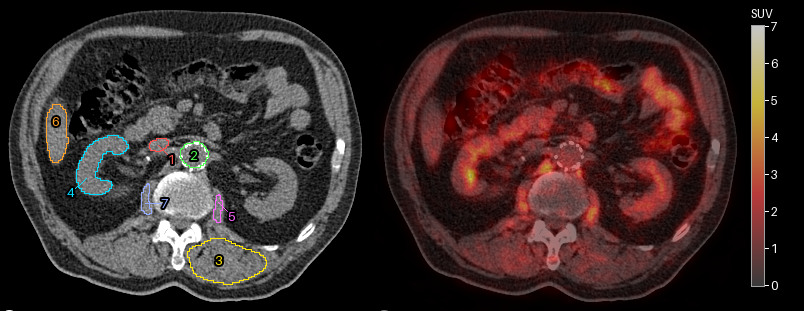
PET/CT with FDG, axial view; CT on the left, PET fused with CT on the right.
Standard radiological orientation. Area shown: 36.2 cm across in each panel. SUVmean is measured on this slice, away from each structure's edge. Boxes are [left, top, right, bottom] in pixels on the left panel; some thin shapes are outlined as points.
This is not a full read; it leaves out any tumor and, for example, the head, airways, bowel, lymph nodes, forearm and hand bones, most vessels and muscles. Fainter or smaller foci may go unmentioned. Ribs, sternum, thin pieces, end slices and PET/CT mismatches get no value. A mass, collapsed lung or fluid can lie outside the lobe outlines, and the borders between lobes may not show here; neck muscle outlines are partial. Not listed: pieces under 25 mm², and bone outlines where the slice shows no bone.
Abdomen.
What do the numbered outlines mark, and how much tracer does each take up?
1: inferior vena cava
2: aorta, SUVmean about 1.5
3: left deep back muscles, SUVmean about 0.9
4: right kidney, SUVmean about 2.3
5: left psoas
6: liver
7: right psoas
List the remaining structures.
Left kidney: [244, 157, 297, 219]; SUVmean about 2.1
Pancreas: [146, 106, 182, 133]; SUVmean about 2.0
Right deep back muscles: [87, 232, 168, 274]; SUVmean about 1.2
Vertebrae (parts of two levels): [153, 173, 192, 201] and [165, 210, 173, 213] and [153, 220, 169, 241] and [191, 223, 201, 241] and [162, 229, 195, 268]; SUVmean about 1.1
Left ribs: [333, 138, 343, 168] and [298, 223, 314, 240] and [264, 246, 277, 250]
On PET there is increased uptake at [92, 170, 99, 182], in or next to the right kidney (peak SUV 5.7 in this picture).